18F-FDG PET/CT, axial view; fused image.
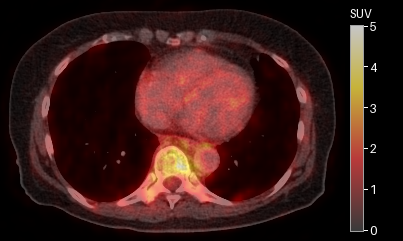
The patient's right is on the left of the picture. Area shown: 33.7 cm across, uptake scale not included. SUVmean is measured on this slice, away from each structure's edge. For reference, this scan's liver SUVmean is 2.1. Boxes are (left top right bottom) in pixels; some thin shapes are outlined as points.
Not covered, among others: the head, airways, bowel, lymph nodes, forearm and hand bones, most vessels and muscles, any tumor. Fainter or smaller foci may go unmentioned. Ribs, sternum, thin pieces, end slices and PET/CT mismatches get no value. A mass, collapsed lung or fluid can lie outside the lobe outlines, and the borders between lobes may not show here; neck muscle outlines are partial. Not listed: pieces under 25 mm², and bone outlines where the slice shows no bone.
Chest.
On this slice:
Left lower lobe: (206 81 298 200); SUVmean 0.4, well below the liver
Right lower lobe: (48 93 158 200); SUVmean 0.4, well below the liver
Right middle lobe: (51 42 149 106); SUVmean 0.3, well below the liver
Left upper lobe: (253 54 290 95)
Myocardium: outline 228,62 241,65 252,74 256,84 255,106 238,129 227,135 214,135 211,128 227,124 242,110 248,95 245,79 239,73 226,72 209,86 191,90 185,100 183,90 200,74; SUVmean 1.4, below the liver
Left atrium: (177 104 210 132); SUVmean 1.4, below the liver
Right atrium: (133 68 181 126); SUVmean 1.4, below the liver
Left ventricle: (186 73 247 127); SUVmean 1.5, below the liver
Right ventricle: (160 48 227 92); SUVmean 1.2, below the liver
Aorta: (194 147 219 172); SUVmean 1.6, below the liver
Left deep back muscles: (176 199 224 218); SUVmean 0.6
Right deep back muscles: (123 199 167 218); SUVmean 1.0
Sternum: (166 38 178 44)
Vertebrae (parts of two levels): (143 147 201 201) and (166 194 179 207); SUVmean 3.2
Right ribs: (94 37 107 44) and (56 59 67 75) and (42 98 48 117) and (46 136 53 160) and outline 152,173 155,178 139,200 119,204 122,199 142,186 and (69 188 93 207)
Left ribs: (273 54 287 67) and (297 88 306 103) and (297 122 302 140) and (268 171 289 197) and outline 191,174 211,193 230,203 222,204 205,200 191,181